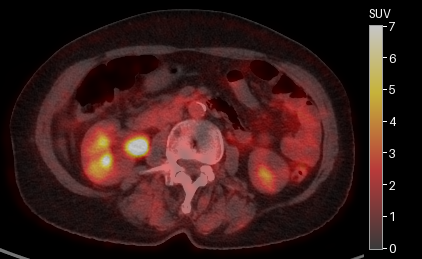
18F-FDG PET/CT, axial view; PET fused with CT.
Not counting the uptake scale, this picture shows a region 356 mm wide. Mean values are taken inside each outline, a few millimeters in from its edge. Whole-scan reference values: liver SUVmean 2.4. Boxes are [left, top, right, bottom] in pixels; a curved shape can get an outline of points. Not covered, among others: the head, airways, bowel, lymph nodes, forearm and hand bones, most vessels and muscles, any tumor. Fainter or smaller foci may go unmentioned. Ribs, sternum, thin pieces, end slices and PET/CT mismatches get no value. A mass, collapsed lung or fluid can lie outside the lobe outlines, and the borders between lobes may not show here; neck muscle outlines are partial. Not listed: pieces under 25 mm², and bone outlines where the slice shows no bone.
Abdominal level.
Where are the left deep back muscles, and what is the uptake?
At [196, 187, 249, 231]; SUVmean about 1.0.
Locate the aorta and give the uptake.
At [188, 101, 206, 117]; SUVmean about 2.0, below the liver.
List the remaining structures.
Pancreas: [147, 96, 176, 118]
Left kidney: [248, 149, 287, 192]; SUVmean about 2.2, similar to the liver
Left psoas: [225, 147, 236, 173]
Inferior vena cava: [162, 109, 181, 122]
Right kidney: [80, 118, 133, 185]; SUVmean about 3.1, above the liver
Stomach: [148, 66, 181, 89]
Vertebrae (parts of two levels): outline 184,121 192,121 188,145 197,155 175,161 181,169 168,185 161,171 144,172 167,162 168,136 173,127 and [196, 131, 223, 163] and [201, 166, 213, 180] and outline 180,172 186,175 191,183 201,175 206,178 206,183 195,189 189,201 188,212 184,212 181,207 186,196 184,187 175,181 176,175; SUVmean about 1.7
Right psoas: [147, 132, 164, 163]; SUVmean about 0.9
Right deep back muscles: [123, 179, 180, 226]; SUVmean about 1.2
On PET there is increased uptake at [92, 153, 111, 172], [97, 136, 107, 148] and [125, 137, 148, 156], in or next to the right kidney (brightest of these: peak over SUV 7, where the scale ends).